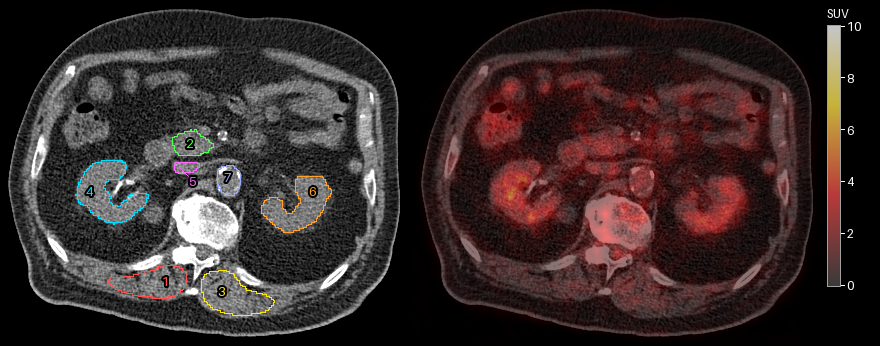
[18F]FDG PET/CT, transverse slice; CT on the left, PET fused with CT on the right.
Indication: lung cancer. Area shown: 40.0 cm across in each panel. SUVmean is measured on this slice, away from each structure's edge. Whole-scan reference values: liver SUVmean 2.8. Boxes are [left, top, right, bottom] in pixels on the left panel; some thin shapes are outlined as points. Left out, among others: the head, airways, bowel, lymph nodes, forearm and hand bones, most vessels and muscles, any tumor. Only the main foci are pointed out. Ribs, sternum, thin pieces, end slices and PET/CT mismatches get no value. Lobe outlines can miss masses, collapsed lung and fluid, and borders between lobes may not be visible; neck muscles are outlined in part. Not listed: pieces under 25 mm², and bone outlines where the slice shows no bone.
Abdomen.
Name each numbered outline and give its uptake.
1: right deep back muscles, SUVmean about 0.9
2: pancreas, SUVmean about 2.2, below the liver
3: left deep back muscles, SUVmean about 1.1
4: right kidney, SUVmean about 2.9, similar to the liver
5: inferior vena cava
6: left kidney, SUVmean about 2.7, similar to the liver
7: aorta, SUVmean about 2.1, below the liver
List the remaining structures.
Vertebrae (parts of two levels): [175, 196, 237, 238] and [174, 211, 202, 242] and [175, 246, 194, 262] and outline 189,251 193,251 198,260 213,257 211,260 213,265 201,269 199,275 194,279 194,263 183,262 and [214, 254, 219, 264]; SUVmean about 2.6
Right ribs: [32, 137, 46, 176] and [47, 236, 66, 259] and [129, 255, 162, 269]
Left ribs: [364, 169, 374, 202] and [321, 262, 348, 287] and [237, 268, 262, 284]
Increased uptake in or close to the right kidney lies at [94, 187, 104, 200], [105, 175, 114, 182] and [116, 214, 120, 219]; highest among them: peak SUV 5.5 in this picture.